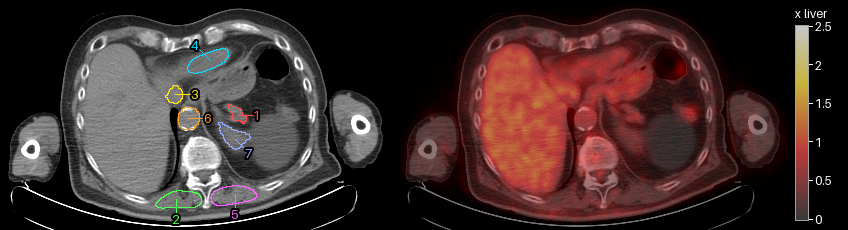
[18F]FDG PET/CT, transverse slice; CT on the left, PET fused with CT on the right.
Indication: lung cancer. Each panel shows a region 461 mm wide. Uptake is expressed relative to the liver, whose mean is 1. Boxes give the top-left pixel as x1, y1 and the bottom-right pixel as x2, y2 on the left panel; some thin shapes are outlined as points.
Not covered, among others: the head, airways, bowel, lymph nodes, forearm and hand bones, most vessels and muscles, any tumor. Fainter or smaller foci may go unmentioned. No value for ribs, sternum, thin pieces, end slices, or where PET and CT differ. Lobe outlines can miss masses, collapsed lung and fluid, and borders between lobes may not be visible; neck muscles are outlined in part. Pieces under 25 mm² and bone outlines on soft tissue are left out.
Abdominal level.
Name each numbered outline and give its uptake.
1: pancreas
2: right deep back muscles, mean uptake 0.4 times the liver's
3: inferior vena cava, mean uptake 1.0 times the liver's
4: right ventricle, mean uptake 0.7 times the liver's
5: left deep back muscles, mean uptake 0.3 times the liver's
6: aorta, mean uptake 0.7 times the liver's
7: spleen
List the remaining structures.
Liver: x1=83 y1=44 x2=174 y2=193; mean uptake on this slice 1.0 times the whole liver's mean
Right lower lobe: x1=170 y1=109 x2=177 y2=129
Stomach: x1=206 y1=63 x2=255 y2=102; mean uptake 0.8 times the liver's
Left humerus: x1=351 y1=114 x2=369 y2=134; mean uptake 0.2 times the liver's
Right humerus: x1=22 y1=139 x2=39 y2=158; mean uptake 0.1 times the liver's
Sternum: x1=167 y1=37 x2=195 y2=50
Vertebrae (parts of two levels): x1=183 y1=137 x2=216 y2=169 and x1=193 y1=164 x2=215 y2=168 and x1=188 y1=173 x2=197 y2=182 and x1=211 y1=173 x2=219 y2=179 and outline 212,180 219,180 219,183 210,190 207,199 208,207 204,207 205,198 202,192 198,189 190,188 187,183 197,182 205,185; mean uptake 0.6 times the liver's
Right ribs: x1=90 y1=38 x2=104 y2=50 and x1=81 y1=65 x2=87 y2=79 and x1=78 y1=88 x2=83 y2=99 and x1=77 y1=114 x2=83 y2=128 and x1=87 y1=154 x2=100 y2=174 and x1=124 y1=194 x2=146 y2=202
Left ribs: x1=277 y1=37 x2=289 y2=49 and x1=294 y1=57 x2=302 y2=70 and x1=304 y1=78 x2=310 y2=91 and x1=310 y1=107 x2=314 y2=121 and x1=301 y1=148 x2=310 y2=165 and x1=261 y1=181 x2=282 y2=189